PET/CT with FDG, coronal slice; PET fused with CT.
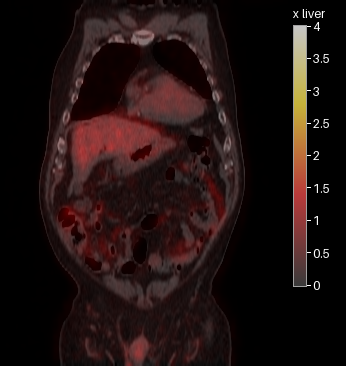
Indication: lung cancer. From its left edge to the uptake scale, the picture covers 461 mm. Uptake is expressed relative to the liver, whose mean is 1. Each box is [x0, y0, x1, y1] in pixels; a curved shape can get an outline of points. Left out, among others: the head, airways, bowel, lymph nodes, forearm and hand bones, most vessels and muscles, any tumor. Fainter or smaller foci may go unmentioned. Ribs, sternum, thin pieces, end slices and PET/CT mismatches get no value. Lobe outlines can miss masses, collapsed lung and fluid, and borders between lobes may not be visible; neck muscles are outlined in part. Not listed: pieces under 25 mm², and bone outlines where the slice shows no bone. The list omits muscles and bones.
The plane lies in the front part of the trunk.
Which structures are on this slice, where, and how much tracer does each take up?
| Structure | Location | Uptake |
|---|---|---|
| gallbladder | [75, 181, 81, 193] | - |
| liver | [68, 116, 161, 196] | mean uptake on this slice 0.9 times the whole liver's mean |
| right middle lobe | [73, 78, 125, 118] | mean uptake 0.2 times the liver's |
| left upper lobe | [154, 41, 211, 96] | mean uptake 0.1 times the liver's |
| right upper lobe | [85, 44, 138, 83] | mean uptake 0.2 times the liver's |
| stomach | [115, 138, 174, 174] | mean uptake 0.5 times the liver's |
| myocardium | [179, 94, 203, 118] | - |
| right atrium | [126, 84, 135, 99] | - |
| right ventricle | [136, 75, 190, 124] | mean uptake 0.5 times the liver's |